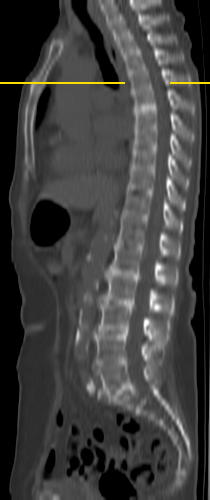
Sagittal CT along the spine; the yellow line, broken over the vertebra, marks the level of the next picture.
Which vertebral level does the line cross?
The line crosses the T5 vertebral body.
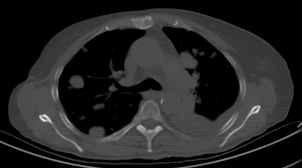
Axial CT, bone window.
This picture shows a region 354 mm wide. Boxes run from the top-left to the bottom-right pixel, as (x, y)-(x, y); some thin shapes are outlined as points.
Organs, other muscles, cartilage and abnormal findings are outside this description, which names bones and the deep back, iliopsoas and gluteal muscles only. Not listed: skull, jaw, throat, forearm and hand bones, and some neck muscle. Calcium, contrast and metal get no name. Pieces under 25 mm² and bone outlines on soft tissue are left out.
T5 vertebra: (138, 100)-(161, 120) and (137, 126)-(162, 151). Left 2nd rib: (174, 20)-(189, 28). Left 3rd rib at (224, 53)-(235, 66). Left 4th rib at (240, 80)-(245, 97). Left 5th rib: (219, 114)-(237, 134). The left 6th rib is at (163, 121)-(193, 139). Right 2nd rib at (91, 27)-(107, 38). The right 3rd rib is at (55, 67)-(61, 79). Right 4th rib at (52, 86)-(57, 101). Right 5th rib: (60, 113)-(75, 133). Right 6th rib: (102, 117)-(137, 140). Sternum at (132, 16)-(152, 28). The left scapula is at (221, 105)-(259, 145). Right scapula at (39, 114)-(82, 150). The left deep back muscles are at (153, 133)-(177, 148). Right deep back muscles at (121, 132)-(145, 148).